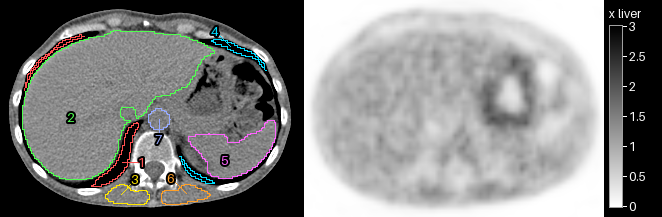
FDG PET/CT, axial slice; CT on the left, PET in inverted gray scale on the right.
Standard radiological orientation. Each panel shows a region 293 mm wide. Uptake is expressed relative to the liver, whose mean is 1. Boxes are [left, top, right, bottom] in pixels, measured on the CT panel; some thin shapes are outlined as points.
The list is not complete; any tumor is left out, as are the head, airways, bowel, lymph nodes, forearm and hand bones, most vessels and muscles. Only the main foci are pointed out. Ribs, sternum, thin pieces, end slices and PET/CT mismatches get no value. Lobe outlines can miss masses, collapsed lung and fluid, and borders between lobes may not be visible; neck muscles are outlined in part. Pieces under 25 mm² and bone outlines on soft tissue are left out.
Lower chest and upper abdomen.
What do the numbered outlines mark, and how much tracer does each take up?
1: lower lobe of the right lung
2: liver, here 1.0 times the whole liver's mean
3: right paraspinal muscles, about 1.1 x liver
4: lower lobe of the left lung
5: spleen, about 0.9 x liver
6: left paraspinal muscles, about 1.1 x liver
7: aorta, about 0.8 x liver
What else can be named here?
Stomach with its contents: [165, 54, 234, 136]; about 1.3 x liver; in or next to it: up to 2.1 x liver
IVC: [121, 108, 135, 119]
Vertebrae (parts of two levels): [131, 131, 177, 190] and [158, 182, 163, 187]; about 1.1 x liver
Right ribs: [62, 30, 70, 38] and [24, 59, 35, 72] and [13, 91, 21, 104] and [14, 125, 21, 142] and [33, 163, 46, 176] and [78, 188, 98, 193]
Left ribs: [253, 50, 267, 61] and [273, 79, 280, 90] and [281, 108, 286, 122] and [267, 145, 277, 164] and [218, 182, 238, 189]